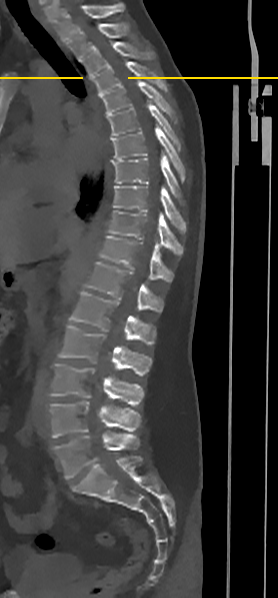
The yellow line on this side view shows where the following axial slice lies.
The line runs through the body of T4.
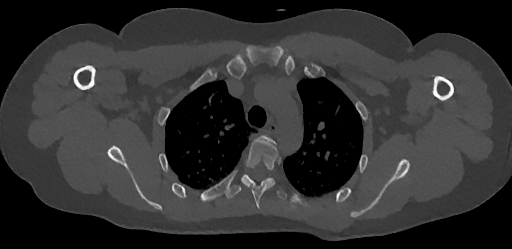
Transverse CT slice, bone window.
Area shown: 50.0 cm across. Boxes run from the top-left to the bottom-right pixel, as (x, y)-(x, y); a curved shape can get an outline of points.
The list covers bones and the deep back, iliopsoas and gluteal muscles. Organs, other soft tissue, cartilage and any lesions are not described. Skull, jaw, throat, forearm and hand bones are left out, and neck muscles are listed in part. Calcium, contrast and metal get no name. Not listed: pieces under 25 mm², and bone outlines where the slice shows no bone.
T4 vertebra at (244, 139)-(277, 170) and (253, 193)-(261, 210). The part of T5 is at (226, 174)-(254, 199) and (275, 189)-(286, 201) and (261, 177)-(274, 185). The left 1st rib is at (303, 63)-(323, 76). Left 2nd rib: (355, 100)-(367, 119). Left 3rd rib: (360, 154)-(367, 171). The left 4th rib is at (337, 188)-(351, 202). Left 5th rib: (291, 193)-(307, 205). The right 1st rib is at (191, 68)-(216, 88). The right 2nd rib is at (157, 106)-(170, 123). The right 3rd rib is at (158, 154)-(166, 171). The right 4th rib is at (171, 183)-(185, 197). Right 5th rib at outline (235, 171) (230, 185) (224, 192) (213, 199) (203, 202) (200, 200) (198, 197) (204, 191) (214, 187). The sternum is at (243, 46)-(286, 63). Left clavicle at (285, 56)-(292, 70). Right clavicle at (227, 56)-(246, 76). Left humerus at (433, 74)-(455, 99). Right humerus at (72, 64)-(95, 89). The left scapula is at outline (402, 160) (409, 162) (406, 176) (400, 181) (393, 182) (384, 191) (377, 204) (363, 215) (351, 215) (355, 211) (366, 209) (378, 198) (382, 189) (393, 178). The right scapula is at outline (112, 146) (119, 148) (140, 192) (150, 202) (157, 203) (160, 206) (158, 210) (147, 204) (136, 192) (126, 169) (110, 161) (107, 151). Left deep back muscles at (261, 192)-(288, 213). The right deep back muscles are at (221, 191)-(253, 213).